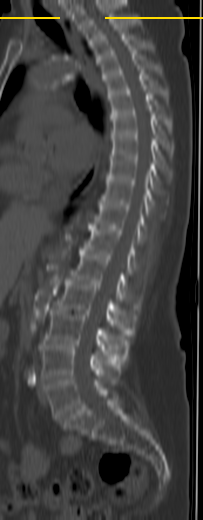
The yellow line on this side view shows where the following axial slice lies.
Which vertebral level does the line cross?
The line crosses the T1 vertebral body.
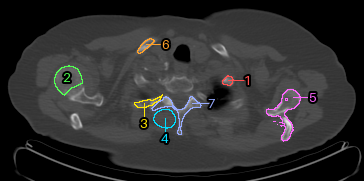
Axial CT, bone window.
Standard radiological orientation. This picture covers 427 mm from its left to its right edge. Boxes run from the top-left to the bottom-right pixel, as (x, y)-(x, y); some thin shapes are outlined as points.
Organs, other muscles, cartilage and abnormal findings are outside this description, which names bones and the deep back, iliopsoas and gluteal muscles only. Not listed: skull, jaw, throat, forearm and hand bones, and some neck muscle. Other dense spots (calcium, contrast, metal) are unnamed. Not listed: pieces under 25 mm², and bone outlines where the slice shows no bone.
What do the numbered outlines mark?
1: left rib 1
2: right humerus
3: right rib 2
4: right paraspinal muscles
5: left scapula
6: right clavicle
7: T2
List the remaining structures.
T1: (166, 77)-(193, 92)
Left rib 2: (230, 99)-(242, 108) and (196, 91)-(203, 97)
Right rib 1: (134, 73)-(148, 86)
Left clavicle: (213, 44)-(228, 57)
Right scapula: (65, 84)-(102, 106) and (70, 112)-(81, 128)
Left paraspinal muscles: (185, 110)-(206, 131)